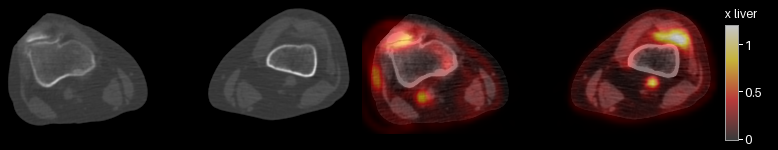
[18F]FDG PET/CT, axial slice (bone window); left: CT; right: fused PET/CT.
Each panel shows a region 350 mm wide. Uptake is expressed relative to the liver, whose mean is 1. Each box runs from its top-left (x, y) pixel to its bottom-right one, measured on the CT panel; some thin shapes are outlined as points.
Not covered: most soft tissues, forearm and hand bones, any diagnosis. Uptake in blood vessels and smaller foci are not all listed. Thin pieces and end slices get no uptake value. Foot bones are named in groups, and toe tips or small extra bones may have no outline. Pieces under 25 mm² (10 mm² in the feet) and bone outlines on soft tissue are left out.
Knee region.
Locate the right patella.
At (23, 29) to (49, 44).
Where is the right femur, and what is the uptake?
At (24, 37) to (95, 87); mean uptake 0.2 times the liver's.
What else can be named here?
Left femur: (266, 44) to (317, 77); mean uptake 0.1 times the liver's
There is a focus of increased uptake in the left knee region, next to the left femur (peak over 1.2 x liver, where the scale ends), at (294, 31) to (325, 45). Blood vessels and other physiologic uptake can look like this, as can disease.